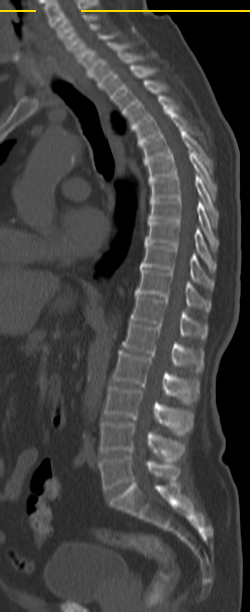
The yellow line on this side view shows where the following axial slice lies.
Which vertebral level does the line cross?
The line runs through the body of C2.
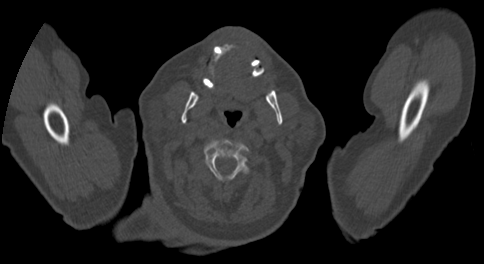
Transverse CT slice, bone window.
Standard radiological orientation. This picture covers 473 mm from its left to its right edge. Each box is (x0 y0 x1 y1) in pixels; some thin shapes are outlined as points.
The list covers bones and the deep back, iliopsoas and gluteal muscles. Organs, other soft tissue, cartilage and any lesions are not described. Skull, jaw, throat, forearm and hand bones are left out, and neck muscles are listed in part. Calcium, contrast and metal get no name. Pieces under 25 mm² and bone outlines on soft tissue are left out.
C2 vertebra: (204 141 248 181). The left humerus is at (397 80 428 143). Right humerus at (44 103 69 146).